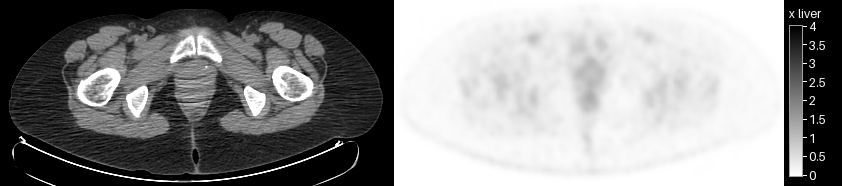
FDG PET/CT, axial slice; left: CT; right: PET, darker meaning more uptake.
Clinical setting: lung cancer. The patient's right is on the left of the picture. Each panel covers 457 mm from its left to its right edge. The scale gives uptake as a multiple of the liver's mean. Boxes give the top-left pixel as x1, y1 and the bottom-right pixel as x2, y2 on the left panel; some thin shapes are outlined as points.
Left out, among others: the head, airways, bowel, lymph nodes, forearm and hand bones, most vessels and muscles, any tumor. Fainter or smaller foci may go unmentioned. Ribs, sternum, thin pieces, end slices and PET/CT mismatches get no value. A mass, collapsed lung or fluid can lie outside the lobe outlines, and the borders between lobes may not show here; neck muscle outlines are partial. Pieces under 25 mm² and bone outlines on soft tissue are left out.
Pelvis.
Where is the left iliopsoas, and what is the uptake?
At x1=268 y1=47 x2=286 y2=64; mean uptake 0.3 times the liver's.
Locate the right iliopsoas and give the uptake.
At x1=102 y1=44 x2=125 y2=65; mean uptake 0.4 times the liver's.
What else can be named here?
Left pubic bone: x1=197 y1=32 x2=221 y2=62; mean uptake 0.7 times the liver's
Left femur: x1=272 y1=66 x2=313 y2=100; mean uptake 0.5 times the liver's
Left ischium: x1=244 y1=86 x2=264 y2=115; mean uptake 0.6 times the liver's
Right gluteus maximus: x1=73 y1=106 x2=167 y2=137; mean uptake 0.3 times the liver's
Right femur: x1=77 y1=68 x2=120 y2=105; mean uptake 0.5 times the liver's
Left gluteus maximus: x1=222 y1=101 x2=316 y2=134; mean uptake 0.3 times the liver's
Right ischium: x1=126 y1=86 x2=147 y2=116; mean uptake 0.7 times the liver's
Right pubic bone: x1=170 y1=34 x2=194 y2=62; mean uptake 0.8 times the liver's